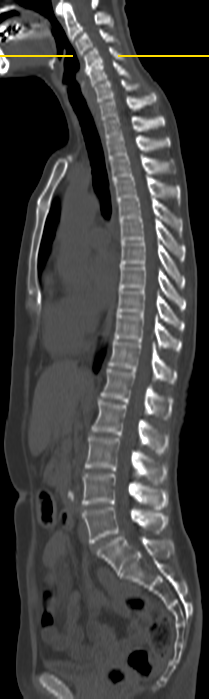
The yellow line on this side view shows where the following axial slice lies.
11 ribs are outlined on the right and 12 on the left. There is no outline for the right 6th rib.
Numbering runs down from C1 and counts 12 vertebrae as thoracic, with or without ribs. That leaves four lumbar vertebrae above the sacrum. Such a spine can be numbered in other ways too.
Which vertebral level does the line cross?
The line runs through the body of C4.
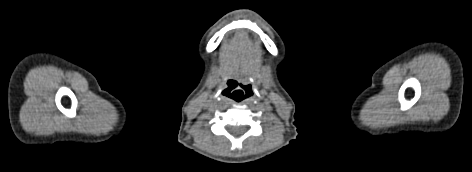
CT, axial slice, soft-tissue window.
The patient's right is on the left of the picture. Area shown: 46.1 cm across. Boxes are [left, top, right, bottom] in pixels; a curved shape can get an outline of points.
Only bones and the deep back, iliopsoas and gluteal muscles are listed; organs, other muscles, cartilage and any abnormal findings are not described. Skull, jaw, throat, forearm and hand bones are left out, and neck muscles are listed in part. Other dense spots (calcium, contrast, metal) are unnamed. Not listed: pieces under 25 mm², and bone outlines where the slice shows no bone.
| Structure | Location |
|---|---|
| C4 vertebra | [210, 109, 261, 149] |
| left humerus | [398, 77, 420, 110] |
| right humerus | [55, 87, 76, 117] |